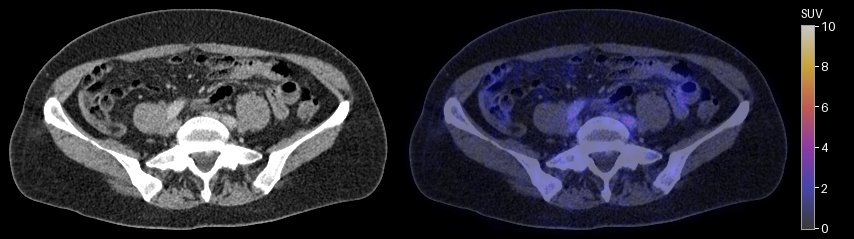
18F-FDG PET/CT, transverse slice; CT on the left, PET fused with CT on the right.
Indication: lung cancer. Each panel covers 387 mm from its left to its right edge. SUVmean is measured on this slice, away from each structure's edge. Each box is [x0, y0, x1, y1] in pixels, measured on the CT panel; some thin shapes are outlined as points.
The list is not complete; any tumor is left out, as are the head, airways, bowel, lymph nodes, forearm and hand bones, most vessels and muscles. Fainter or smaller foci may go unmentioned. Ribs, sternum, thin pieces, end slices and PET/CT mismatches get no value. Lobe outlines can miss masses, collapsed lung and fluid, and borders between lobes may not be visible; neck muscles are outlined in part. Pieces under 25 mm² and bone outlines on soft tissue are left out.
Pelvis.
[{"structure": "left iliac artery", "location": "[224, 116, 237, 127]"}, {"structure": "right iliac artery", "location": "[167, 101, 183, 118]"}, {"structure": "left iliac vein", "location": "[206, 111, 226, 124]"}, {"structure": "right iliac vein", "location": "[167, 119, 180, 132]"}, {"structure": "left deep back muscles", "location": "[213, 175, 254, 204]", "uptake": "SUVmean 0.7"}, {"structure": "right deep back muscles", "location": "[159, 176, 200, 207]", "uptake": "SUVmean 0.7"}, {"structure": "right gluteus maximus", "location": "[104, 179, 134, 195]"}, {"structure": "left gluteus medius", "location": "[284, 127, 339, 172]", "uptake": "SUVmean 0.5"}, {"structure": "right gluteus medius", "location": "outline 53,127 105,153 126,171 129,180 121,180 67,155 53,141 50,135", "uptake": "SUVmean 0.5"}, {"structure": "left psoas", "location": "[236, 95, 268, 129]", "uptake": "SUVmean 0.7"}, {"structure": "left iliacus", "location": "[275, 131, 300, 147]"}, {"structure": "right psoas", "location": "[133, 104, 168, 134]", "uptake": "SUVmean 0.8"}, {"structure": "right iliacus", "location": "[98, 139, 134, 154]"}, {"structure": "left ilium", "location": "outline 341,101 348,101 345,118 292,150 280,168 279,178 266,194 253,184 269,163 273,151 288,147 322,125", "uptake": "SUVmean 1.4"}, {"structure": "right ilium", "location": "outline 50,96 57,98 63,114 87,138 135,159 144,173 160,181 162,186 149,201 114,155 46,120 44,105", "uptake": "SUVmean 1.2"}, {"structure": "sacrum", "location": "outline 184,138 199,141 223,139 227,144 248,148 262,157 234,167 223,164 209,178 208,191 204,191 203,179 193,174 188,166 161,169 146,164", "uptake": "SUVmean 1.2"}, {"structure": "vertebra", "location": "[178, 116, 228, 135]"}]